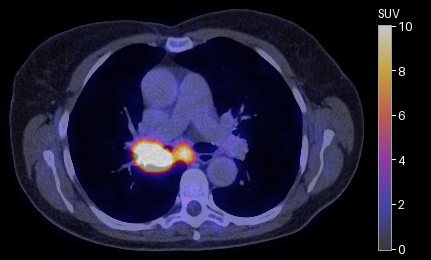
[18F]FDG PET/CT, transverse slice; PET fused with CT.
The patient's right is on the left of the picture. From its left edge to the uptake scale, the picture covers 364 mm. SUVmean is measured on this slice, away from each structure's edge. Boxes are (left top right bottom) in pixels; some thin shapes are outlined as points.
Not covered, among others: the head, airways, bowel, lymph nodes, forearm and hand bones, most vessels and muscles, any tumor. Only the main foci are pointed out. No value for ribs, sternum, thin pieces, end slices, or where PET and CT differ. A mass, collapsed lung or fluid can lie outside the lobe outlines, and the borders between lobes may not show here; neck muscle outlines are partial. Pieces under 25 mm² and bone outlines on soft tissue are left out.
Thoracic level.
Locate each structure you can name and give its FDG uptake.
Left lower lobe (213 156 294 216): SUVmean about 0.6. Right lower lobe outline 179,165 185,168 180,173 174,200 165,212 146,221 124,221 124,217 140,210 152,198 157,175: SUVmean about 0.8. Left upper lobe (177 37 300 173): SUVmean about 0.5. The right upper lobe is at (67 45 163 219), SUVmean about 0.5. The aorta is at (141 68 177 106) and (207 156 237 187), SUVmean about 1.4. Pulmonary artery outline 187,74 199,74 205,80 212,118 242,140 242,152 230,153 213,144 191,121 171,138 158,142 146,152 141,149 140,140 162,127 172,115 181,80: SUVmean about 1.5. Left deep back muscles, (201 222 229 238), SUVmean about 1.3. The right deep back muscles are at (157 222 191 238), SUVmean about 0.9. Left scapula at (308 130 333 190). The right scapula is at (43 150 72 210). The sternum is at (166 37 191 51). Vertebrae (parts of two levels), outline 189,171 203,174 208,187 206,207 222,216 228,224 223,226 212,219 204,219 193,226 185,219 178,219 169,226 161,226 170,214 180,212 183,206 181,179 and (193 230 199 238), SUVmean about 2.0. The right ribs are at (83 54 108 86) and (60 113 68 136) and (64 151 74 179) and outline 92,207 112,219 127,224 149,224 152,220 164,218 149,229 120,229 104,223 93,212. Left ribs: (258 50 280 72) and (294 90 305 112) and (300 137 306 173) and outline 210,195 215,206 231,216 254,217 277,207 280,209 276,215 265,221 237,224 209,206.
Increased uptake in the chest, right of the midline, next to the right upper lobe and the right lower lobe covers (129 138 197 175) (peak over SUV 10, where the scale ends).